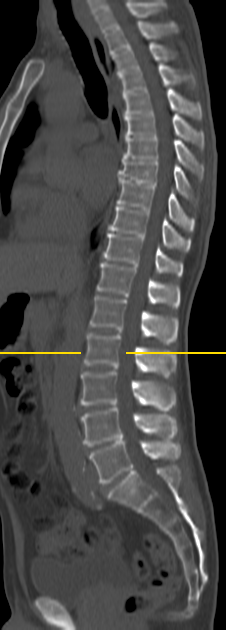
The yellow line on this side view shows where the following axial slice lies.
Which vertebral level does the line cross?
The slice is at L2.
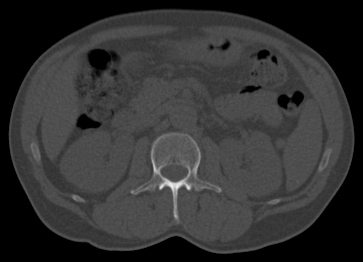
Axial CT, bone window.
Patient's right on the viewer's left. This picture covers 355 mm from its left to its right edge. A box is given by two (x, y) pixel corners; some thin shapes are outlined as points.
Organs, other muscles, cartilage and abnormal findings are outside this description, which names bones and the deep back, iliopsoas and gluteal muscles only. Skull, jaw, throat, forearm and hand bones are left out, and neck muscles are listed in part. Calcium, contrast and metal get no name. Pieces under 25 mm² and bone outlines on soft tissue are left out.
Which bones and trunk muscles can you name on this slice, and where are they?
The L2 vertebra is at outline (168, 133) (188, 134) (196, 142) (200, 154) (196, 177) (220, 188) (217, 192) (208, 187) (178, 187) (177, 221) (170, 187) (160, 189) (155, 186) (154, 189) (131, 192) (151, 180) (154, 175) (152, 144) (161, 134). Left rib 11 at (318, 148)-(331, 170). Left rib 12 at (268, 199)-(281, 203). The right rib 11 is at (31, 142)-(39, 160). Right rib 12 at (72, 194)-(83, 201). The left paraspinal muscles are at (181, 193)-(247, 237). The right paraspinal muscles are at (97, 194)-(171, 235). The left psoas muscle is at (203, 141)-(219, 177). The right psoas muscle is at (131, 141)-(147, 177).